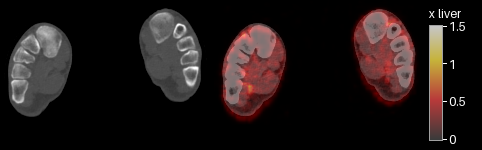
18F-FDG PET/CT, axial slice (bone window); CT on the left, PET fused with CT on the right.
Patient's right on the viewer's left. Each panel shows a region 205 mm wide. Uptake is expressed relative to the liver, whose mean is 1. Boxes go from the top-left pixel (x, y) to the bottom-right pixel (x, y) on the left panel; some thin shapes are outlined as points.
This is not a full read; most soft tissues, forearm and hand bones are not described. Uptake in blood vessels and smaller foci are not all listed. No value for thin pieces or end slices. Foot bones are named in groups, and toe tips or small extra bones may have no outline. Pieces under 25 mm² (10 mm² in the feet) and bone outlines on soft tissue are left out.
Ankle or foot level.
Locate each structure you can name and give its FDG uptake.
Left metatarsal bones, (149, 12) to (198, 87), mean uptake 0.1 times the liver's. The right metatarsal bones are at (11, 26) to (60, 103), mean uptake 0.1 times the liver's.